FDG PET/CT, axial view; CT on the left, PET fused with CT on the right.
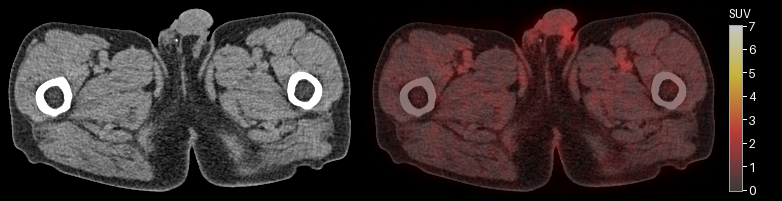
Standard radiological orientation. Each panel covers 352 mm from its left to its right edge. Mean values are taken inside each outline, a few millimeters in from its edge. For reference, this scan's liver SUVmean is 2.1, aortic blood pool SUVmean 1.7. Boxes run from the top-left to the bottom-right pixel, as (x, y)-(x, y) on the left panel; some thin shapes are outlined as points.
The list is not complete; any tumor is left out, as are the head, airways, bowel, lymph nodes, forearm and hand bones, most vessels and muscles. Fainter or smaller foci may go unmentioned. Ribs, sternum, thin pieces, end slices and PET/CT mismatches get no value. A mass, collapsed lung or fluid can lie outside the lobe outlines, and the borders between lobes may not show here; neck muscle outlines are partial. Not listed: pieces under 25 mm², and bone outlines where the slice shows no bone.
Upper thighs.
Left gluteus maximus, (267, 118)-(329, 162), SUVmean about 0.6. Right gluteus maximus, (40, 126)-(147, 176), SUVmean about 0.6. Left femur, (287, 71)-(322, 109), SUVmean about 0.7. The right femur is at (35, 77)-(71, 116), SUVmean about 0.6.